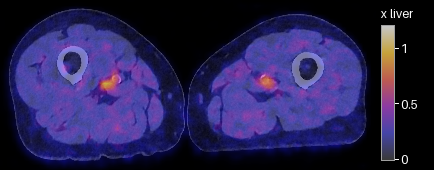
PET/CT with FDG, transverse slice; fused image.
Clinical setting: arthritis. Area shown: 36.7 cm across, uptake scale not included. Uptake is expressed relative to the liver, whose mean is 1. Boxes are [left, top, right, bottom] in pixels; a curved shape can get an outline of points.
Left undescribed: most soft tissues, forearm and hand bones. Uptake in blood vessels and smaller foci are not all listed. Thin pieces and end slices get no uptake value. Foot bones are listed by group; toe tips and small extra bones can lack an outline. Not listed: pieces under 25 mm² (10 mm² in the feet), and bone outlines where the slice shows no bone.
Thigh level.
Left femur [292, 50, 325, 87]: mean uptake 0.1 times the liver's. Right femur [57, 44, 88, 83]: mean uptake 0.2 times the liver's.